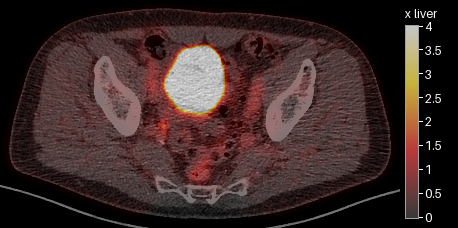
[18F]FDG PET/CT, axial view; PET fused with CT.
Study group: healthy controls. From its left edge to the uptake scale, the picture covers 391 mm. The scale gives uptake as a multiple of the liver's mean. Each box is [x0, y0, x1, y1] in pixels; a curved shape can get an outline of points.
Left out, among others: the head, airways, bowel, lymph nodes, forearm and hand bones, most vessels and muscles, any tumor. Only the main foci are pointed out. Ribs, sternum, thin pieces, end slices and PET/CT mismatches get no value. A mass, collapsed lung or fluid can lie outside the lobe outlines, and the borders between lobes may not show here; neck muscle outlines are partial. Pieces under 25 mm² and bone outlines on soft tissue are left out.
Pelvic level.
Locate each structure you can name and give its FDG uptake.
| Structure | Location | Uptake |
|---|---|---|
| left external iliac artery | [251, 74, 259, 90] | - |
| right external iliac artery | [149, 63, 158, 82] | - |
| left external iliac vein | [248, 91, 259, 111] | - |
| right external iliac vein | [149, 83, 161, 102] | - |
| left gluteus maximus | outline 360,140 361,154 348,170 288,188 262,201 248,198 249,189 286,163 339,146 353,145 | mean uptake 0.2 times the liver's |
| right gluteus maximus | outline 40,126 60,139 121,159 144,175 158,192 158,199 143,201 107,182 48,164 38,148 | mean uptake 0.2 times the liver's |
| left gluteus medius | [285, 58, 362, 156] | mean uptake 0.3 times the liver's |
| right gluteus medius | [38, 57, 90, 139] and [105, 142, 117, 150] | mean uptake 0.3 times the liver's |
| left gluteus minimus | outline 328,60 333,62 330,101 315,124 299,131 297,128 316,102 320,66 | mean uptake 0.3 times the liver's |
| right gluteus minimus | outline 75,52 82,52 87,60 88,91 107,117 111,130 92,121 75,96 69,76 | mean uptake 0.3 times the liver's |
| left iliopsoas | [257, 42, 315, 101] | mean uptake 0.3 times the liver's |
| right iliopsoas | [91, 38, 147, 96] | mean uptake 0.3 times the liver's |
| left ilium | [265, 58, 316, 141] | mean uptake 0.3 times the liver's |
| right ilium | [94, 57, 139, 136] | mean uptake 0.3 times the liver's |
| sacrum | [155, 175, 248, 204] | mean uptake 0.2 times the liver's |
Further areas of uptake in the abdomen or pelvis: [164, 45, 224, 115]; peak above 4 times the liver's mean, the top of the scale.